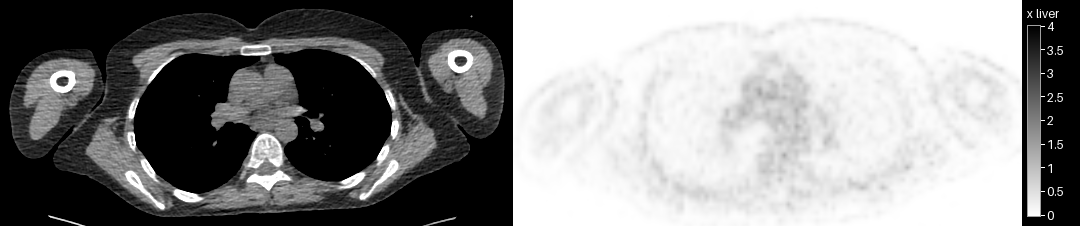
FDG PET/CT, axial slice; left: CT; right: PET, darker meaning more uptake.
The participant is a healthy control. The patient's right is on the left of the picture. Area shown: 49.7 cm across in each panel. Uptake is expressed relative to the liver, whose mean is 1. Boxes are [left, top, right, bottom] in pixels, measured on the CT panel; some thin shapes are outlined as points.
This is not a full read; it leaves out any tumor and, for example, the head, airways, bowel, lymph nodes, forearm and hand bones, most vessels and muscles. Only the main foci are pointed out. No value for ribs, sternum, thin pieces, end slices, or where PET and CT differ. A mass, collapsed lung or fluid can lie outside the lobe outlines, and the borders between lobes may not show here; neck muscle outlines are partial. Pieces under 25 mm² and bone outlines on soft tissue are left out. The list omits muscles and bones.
The slice passes through the chest.
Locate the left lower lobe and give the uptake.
At [285, 107, 390, 180]; mean uptake 0.2 times the liver's.
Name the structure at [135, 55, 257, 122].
Right upper lobe, mean uptake 0.2 times the liver's.
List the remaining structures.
Right lower lobe: [135, 115, 255, 191]; mean uptake 0.2 times the liver's
Aorta: [230, 69, 260, 96] and [275, 120, 298, 142]; mean uptake 0.8 times the liver's
Left upper lobe: [275, 50, 387, 122]; mean uptake 0.2 times the liver's
Pulmonary artery: [263, 64, 293, 98] and [215, 107, 247, 124] and [314, 121, 324, 130]; mean uptake 0.8 times the liver's
Right middle lobe: [175, 109, 208, 120]